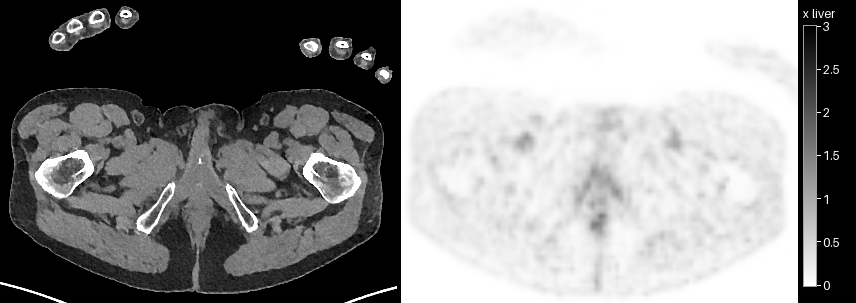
18F-FDG PET/CT, axial view; CT on the left, PET in inverted gray scale on the right.
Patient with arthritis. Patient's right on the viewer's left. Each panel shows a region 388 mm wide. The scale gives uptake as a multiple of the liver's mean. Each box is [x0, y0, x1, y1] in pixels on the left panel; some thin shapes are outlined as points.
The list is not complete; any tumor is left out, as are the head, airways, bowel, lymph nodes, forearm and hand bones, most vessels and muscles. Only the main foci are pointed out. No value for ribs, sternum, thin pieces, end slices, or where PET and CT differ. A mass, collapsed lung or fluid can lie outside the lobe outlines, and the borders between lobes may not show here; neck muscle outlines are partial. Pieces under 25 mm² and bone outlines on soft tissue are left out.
The slice passes through the pelvis.
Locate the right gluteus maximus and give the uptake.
At [37, 203, 167, 270]; mean uptake 0.2 times the liver's.
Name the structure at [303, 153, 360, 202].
Left femur, mean uptake 0.1 times the liver's.
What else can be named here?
Left gluteus maximus: [228, 206, 358, 274]; mean uptake 0.3 times the liver's
Left inferior pubic (ischiopubic) ramus and ischium: outline 228,185 256,217 257,227 251,232 243,227 237,211 226,195; mean uptake 0.2 times the liver's
Right iliopsoas: [90, 144, 106, 159]
Right femur: [36, 150, 93, 196]; mean uptake 0.1 times the liver's
Left iliopsoas: [287, 144, 309, 160]; mean uptake 0.3 times the liver's
Right inferior pubic (ischiopubic) ramus and ischium: outline 169,183 173,185 173,193 162,208 158,221 150,232 140,232 137,220 154,205; mean uptake 0.2 times the liver's